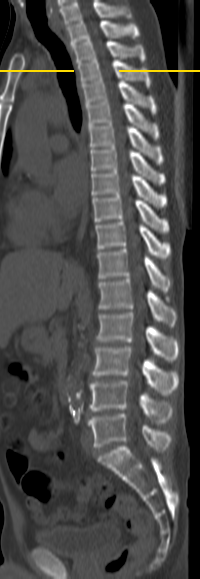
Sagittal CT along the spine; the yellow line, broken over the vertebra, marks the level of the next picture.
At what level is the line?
The line crosses the T4 vertebral body.
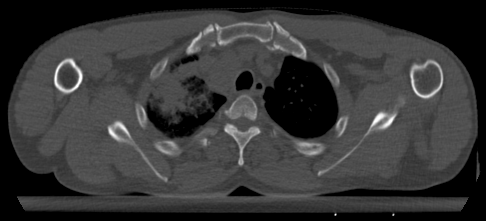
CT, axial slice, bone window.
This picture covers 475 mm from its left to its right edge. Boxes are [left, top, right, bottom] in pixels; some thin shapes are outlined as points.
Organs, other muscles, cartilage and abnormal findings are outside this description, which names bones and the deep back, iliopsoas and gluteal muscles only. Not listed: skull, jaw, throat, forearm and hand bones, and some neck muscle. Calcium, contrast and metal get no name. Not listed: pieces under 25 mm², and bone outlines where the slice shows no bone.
T4 vertebra: [225, 94, 257, 119] and outline 227,125 235,126 239,131 249,130 251,126 260,128 261,132 251,136 241,151 243,164 239,164 241,154 238,142 224,130. The left 1st rib is at [274, 23, 306, 59]. The left 2nd rib is at [324, 63, 338, 85]. Left 3rd rib: [336, 117, 346, 136]. Left 4th rib: [289, 140, 323, 155]. The right 1st rib is at [187, 25, 215, 53]. Right 2nd rib at [150, 59, 166, 78]. The right 3rd rib is at [136, 105, 146, 129]. The right 4th rib is at [156, 140, 181, 155]. The right 5th rib is at [203, 127, 214, 144]. The sternum is at [216, 22, 274, 44]. The left humerus is at [409, 59, 443, 99]. The right humerus is at [54, 57, 82, 94]. The left scapula is at outline 400,95 404,102 386,129 369,134 345,158 319,174 320,170 352,149 377,113 391,107. The right scapula is at outline 117,119 124,124 135,143 165,180 157,176 133,147 122,145 112,138 108,126. Left deep back muscles at [247, 137, 280, 167]. The right deep back muscles are at [202, 137, 237, 166].